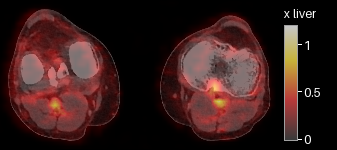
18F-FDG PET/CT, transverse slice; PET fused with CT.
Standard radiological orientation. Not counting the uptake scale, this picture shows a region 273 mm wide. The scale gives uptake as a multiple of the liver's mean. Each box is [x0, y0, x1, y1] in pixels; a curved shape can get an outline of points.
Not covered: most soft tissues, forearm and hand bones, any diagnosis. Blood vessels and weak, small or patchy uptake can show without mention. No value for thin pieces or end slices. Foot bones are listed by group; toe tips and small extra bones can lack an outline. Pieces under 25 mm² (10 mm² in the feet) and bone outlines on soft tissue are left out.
Level of the knees.
[{"structure": "right femur", "location": "[66, 40, 98, 80] and [21, 52, 45, 86]", "uptake": "mean uptake 0.1 times the liver's"}, {"structure": "left tibia", "location": "[182, 37, 260, 96]", "uptake": "mean uptake 0.1 times the liver's"}, {"structure": "right tibia", "location": "[47, 61, 66, 86]"}]